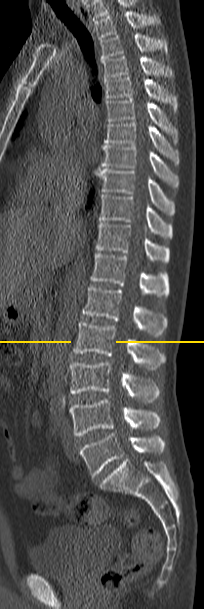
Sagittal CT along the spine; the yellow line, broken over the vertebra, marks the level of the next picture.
The line crosses the L2 vertebral body.
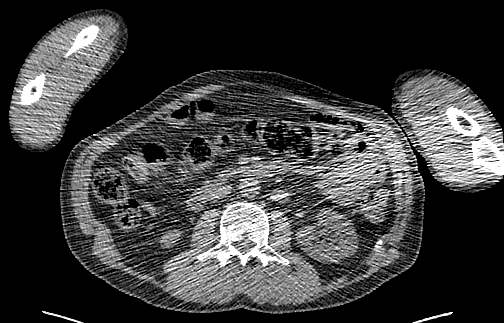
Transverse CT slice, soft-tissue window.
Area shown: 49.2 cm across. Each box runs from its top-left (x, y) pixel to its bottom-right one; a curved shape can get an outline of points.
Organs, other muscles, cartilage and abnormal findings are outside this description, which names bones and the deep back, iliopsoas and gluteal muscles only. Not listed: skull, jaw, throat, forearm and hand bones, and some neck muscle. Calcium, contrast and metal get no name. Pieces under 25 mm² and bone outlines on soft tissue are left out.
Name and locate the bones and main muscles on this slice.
Labeled structures:
L2 vertebra: (198, 203) to (288, 265)
Left 11th rib: (377, 240) to (382, 247)
Left deep back muscles: (249, 263) to (317, 302)
Right deep back muscles: (170, 261) to (239, 300)
Left psoas: (272, 212) to (289, 248)
Right psoas: (192, 211) to (217, 247)